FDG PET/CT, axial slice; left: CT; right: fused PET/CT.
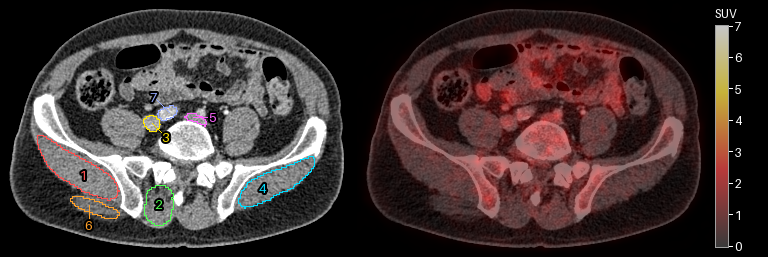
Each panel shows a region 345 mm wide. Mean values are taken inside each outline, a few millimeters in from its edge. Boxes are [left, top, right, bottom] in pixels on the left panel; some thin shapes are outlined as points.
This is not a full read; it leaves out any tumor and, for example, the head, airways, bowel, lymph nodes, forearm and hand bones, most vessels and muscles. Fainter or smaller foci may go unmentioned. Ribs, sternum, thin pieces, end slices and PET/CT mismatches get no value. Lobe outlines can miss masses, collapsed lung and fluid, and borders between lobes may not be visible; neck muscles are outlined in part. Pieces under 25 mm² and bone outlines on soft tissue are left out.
Pelvis.
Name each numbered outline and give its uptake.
1: right gluteus medius, SUVmean 0.6
2: right deep back muscles, SUVmean 0.7
3: right iliac vein
4: left gluteus medius, SUVmean 0.6
5: left iliac vein
6: right gluteus maximus, SUVmean 0.4
7: right iliac artery
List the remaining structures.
Left common iliac artery: [197, 109, 205, 117]
Left deep back muscles: [183, 192, 214, 228]; SUVmean 0.8
Left psoas: [223, 107, 257, 152]; SUVmean 0.8
Left iliacus: outline 300,124 302,131 290,151 271,160 244,163 243,159 267,156 279,150 291,140
Right psoas: [103, 109, 142, 146]; SUVmean 0.8
Right iliacus: [75, 138, 117, 154]
Left ilium: outline 311,116 317,116 325,124 319,152 251,175 237,192 233,211 220,220 218,196 231,183 235,167 267,165 288,155 300,140; SUVmean 1.2
Right ilium: outline 44,93 53,95 57,118 72,141 98,156 120,156 126,175 142,196 142,208 137,217 121,208 120,187 110,169 55,140 40,128 34,104 35,99; SUVmean 1.3
Sacrum: [123, 156, 173, 178] and [198, 161, 231, 178]; SUVmean 1.4
Vertebra: [158, 121, 213, 158] and [197, 175, 210, 186] and [163, 176, 171, 180] and [175, 192, 182, 203]; SUVmean 1.7